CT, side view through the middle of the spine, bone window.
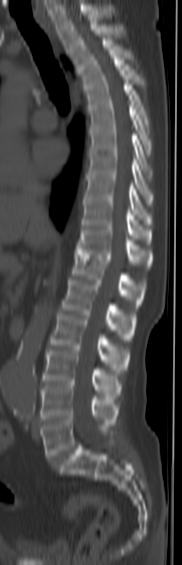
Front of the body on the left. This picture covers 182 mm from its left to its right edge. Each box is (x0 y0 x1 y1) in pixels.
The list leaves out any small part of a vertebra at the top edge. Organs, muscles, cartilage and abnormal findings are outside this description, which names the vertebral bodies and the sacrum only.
C7 at (46 0 60 10) (only partly shown). T1: (53 13 71 29). T2 at (62 33 80 50). The T3 vertebra is at (72 49 93 69). T4 at (82 65 105 86). T5: (87 85 109 109). T6 at (90 110 114 129). The T7 vertebra is at (90 130 115 149). T8 at (90 150 116 174). T9 at (86 178 115 199). T10 at (83 203 112 229). T11: (76 230 111 254). The T12 vertebra is at (69 255 107 284). L1 at (62 285 96 314). L2: (50 315 86 349). L3 at (42 350 78 384). L4 at (41 385 73 419). L5: (41 424 73 455). The sacrum and coccyx are at (60 445 147 554).